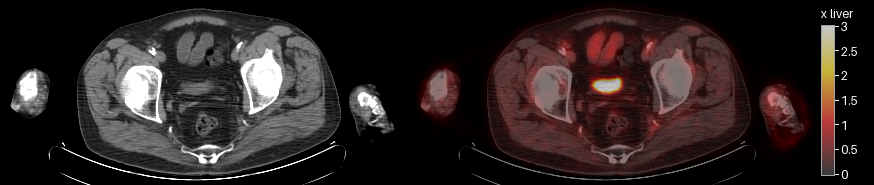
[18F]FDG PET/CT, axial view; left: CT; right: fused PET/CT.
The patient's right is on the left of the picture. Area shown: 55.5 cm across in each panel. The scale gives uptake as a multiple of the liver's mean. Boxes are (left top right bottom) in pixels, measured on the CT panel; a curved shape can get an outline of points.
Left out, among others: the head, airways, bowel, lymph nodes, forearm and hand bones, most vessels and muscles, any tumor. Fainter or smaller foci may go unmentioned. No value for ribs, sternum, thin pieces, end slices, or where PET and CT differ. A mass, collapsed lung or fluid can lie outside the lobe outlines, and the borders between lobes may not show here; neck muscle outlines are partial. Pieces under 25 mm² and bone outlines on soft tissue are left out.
The slice passes through the pelvis.
Urinary bladder: (188 85 206 91). The left external iliac or femoral artery is at (237 43 244 50). Right external iliac or femoral artery at (148 47 155 54). Left external iliac or femoral vein at (231 50 238 60). The right external iliac or femoral vein is at (155 52 165 62). Left gluteus maximus (233 102 323 157): mean uptake 0.2 times the liver's. Right gluteus maximus (98 118 184 161): mean uptake 0.3 times the liver's. The left gluteus medius is at (289 54 318 106), mean uptake 0.3 times the liver's. The right gluteus medius is at (85 69 113 116), mean uptake 0.3 times the liver's. Left gluteus minimus (280 49 298 98): mean uptake 0.3 times the liver's. The right gluteus minimus is at outline 109,72 126,109 118,104 106,86. Left iliopsoas (241 32 279 60): mean uptake 0.2 times the liver's. Right iliopsoas (118 44 153 65): mean uptake 0.3 times the liver's. The left ilium and acetabulum are at (242 50 281 113), mean uptake 0.2 times the liver's. The right ilium and acetabulum are at (125 66 160 122), mean uptake 0.2 times the liver's. The sacrum is at (181 144 232 162), mean uptake 0.1 times the liver's. Left femur at (262 75 268 80). The right femur is at (121 75 148 99), mean uptake 0.1 times the liver's.